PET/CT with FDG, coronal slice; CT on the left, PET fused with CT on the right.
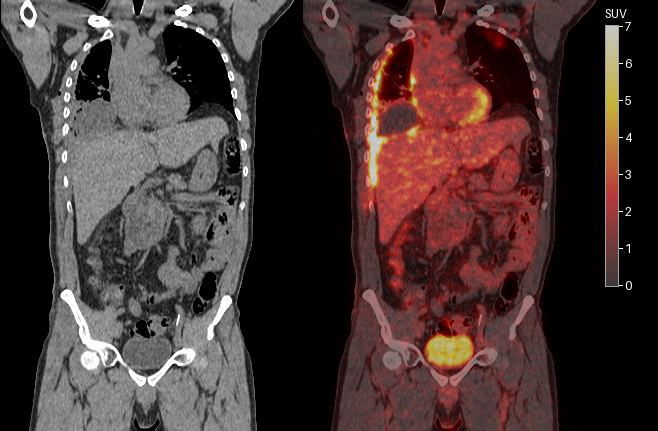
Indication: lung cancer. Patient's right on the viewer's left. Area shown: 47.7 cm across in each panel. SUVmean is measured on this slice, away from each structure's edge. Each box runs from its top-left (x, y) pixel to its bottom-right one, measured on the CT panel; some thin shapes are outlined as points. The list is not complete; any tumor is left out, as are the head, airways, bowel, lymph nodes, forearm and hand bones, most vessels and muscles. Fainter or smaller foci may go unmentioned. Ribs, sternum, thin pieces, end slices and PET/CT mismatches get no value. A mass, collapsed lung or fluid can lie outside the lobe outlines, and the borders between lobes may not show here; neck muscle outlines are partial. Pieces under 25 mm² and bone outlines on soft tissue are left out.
The plane lies in the middle of the trunk.
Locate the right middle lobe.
At (75, 86) to (109, 104) and (76, 109) to (81, 113).
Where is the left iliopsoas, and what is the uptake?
At (182, 304) to (219, 351) and (195, 365) to (218, 389); SUVmean 0.6.
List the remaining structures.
Inferior vena cava: (133, 171) to (142, 198) and (125, 122) to (139, 134)
Left thyroid lobe: (142, 0) to (152, 16); SUVmean 0.8, well below the liver
Right femur: (81, 349) to (99, 370); SUVmean 0.4
Right iliac vein: (114, 320) to (122, 338); SUVmean 1.2, below the liver
Left ventricle: (153, 88) to (180, 117); SUVmean 2.7, similar to the liver
Left external iliac or femoral vein: (173, 334) to (181, 346); SUVmean 1.6, below the liver
Aorta: (123, 39) to (153, 96); SUVmean 1.7, below the liver
Left upper lobe: (164, 24) to (227, 108); SUVmean 0.6, well below the liver
Left ilium: outline (225, 294) (229, 296) (230, 303) (222, 311) (218, 321) (213, 324) (212, 336) (208, 340) (208, 326) (213, 323) (213, 320) (217, 316) (220, 310) (220, 300); SUVmean 1.0
Right thyroid lobe: (125, 0) to (133, 16)
Right upper lobe: (76, 39) to (110, 91); SUVmean 0.9, well below the liver
Right iliopsoas: (78, 302) to (114, 340) and (70, 369) to (90, 391); SUVmean 0.7
Right ilium, acetabulum and superior pubic ramus: outline (65, 289) (70, 290) (86, 324) (90, 338) (95, 341) (110, 343) (126, 366) (119, 361) (105, 366) (101, 361) (100, 354) (82, 342) (79, 334) (80, 326) (70, 305) (60, 295); SUVmean 0.8
Left acetabulum and pubic bone: outline (181, 349) (193, 350) (193, 359) (190, 363) (170, 364) (154, 385) (150, 385) (147, 381) (148, 377) (163, 367) (176, 350); SUVmean 0.9
Pulmonary artery: (138, 56) to (157, 76); SUVmean 1.8, below the liver
Right gluteus minimus: (63, 304) to (75, 338); SUVmean 0.7
Right atrium: (112, 90) to (144, 123); SUVmean 2.0, below the liver
Stomach: (189, 150) to (217, 190); SUVmean 1.9, below the liver
Right humerus: (20, 0) to (35, 27); SUVmean 0.6
Pancreas: (141, 195) to (160, 222) and (167, 174) to (186, 188); SUVmean 1.4, below the liver
Portal and splenic vein: (165, 184) to (171, 188)
Left iliac artery: (176, 305) to (183, 334)
Right iliac artery: (117, 307) to (123, 314)
Right ribs: (101, 30) to (111, 40) and (84, 43) to (89, 50) and (71, 60) to (75, 70) and (67, 79) to (70, 87) and (65, 94) to (69, 102) and (64, 109) to (68, 117) and (63, 124) to (67, 134) and (62, 152) to (66, 162) and (64, 178) to (67, 185) and (68, 201) to (70, 211)
Left clavicle: (175, 4) to (190, 16); SUVmean 0.3
Left gluteus minimus: (223, 309) to (228, 318)
Right pubic bone: (128, 367) to (144, 385)
Liver: (68, 118) to (226, 243); SUVmean 2.4
Right clavicle: (89, 15) to (108, 27); SUVmean 0.4
Left lower lobe: (197, 81) to (235, 117) and (189, 105) to (197, 111); SUVmean 0.5, well below the liver
Left atrium: (147, 86) to (161, 113)
Myocardium: outline (164, 82) (179, 84) (188, 97) (188, 110) (185, 115) (177, 123) (171, 123) (170, 125) (159, 125) (152, 119) (152, 116) (155, 118) (172, 118) (181, 108) (180, 94) (171, 87) (164, 87); SUVmean 3.3, above the liver
Left ribs: (174, 21) to (185, 27) and (196, 28) to (203, 35) and (213, 39) to (218, 46) and (222, 54) to (226, 61) and (228, 71) to (232, 80) and (231, 88) to (236, 98) and (235, 109) to (240, 119) and (241, 139) to (245, 149) and (243, 167) to (246, 175) and (240, 201) to (243, 209)
Urinary bladder: (123, 339) to (170, 368); peak SUV 6.4 in this picture
Right gluteus medius: (56, 317) to (61, 329)
An area of increased uptake lies in the chest, right of the midline, next to the liver and the right upper lobe, covering (65, 49) to (91, 186); peak above SUV 7, the top of the scale. A focus of increased uptake lies in the chest, right of the midline, next to the right upper lobe and the right middle lobe, at (106, 73) to (114, 89); peak above SUV 7, the top of the scale. Focal uptake in the chest, right of the midline, at (123, 39) to (125, 42): peak SUV 3.4 in this picture.
There is increased uptake at (104, 126) to (115, 136) (peak above SUV 7, the top of the scale).